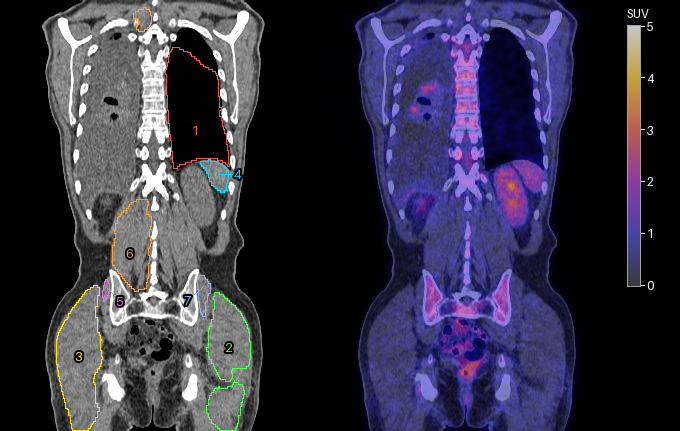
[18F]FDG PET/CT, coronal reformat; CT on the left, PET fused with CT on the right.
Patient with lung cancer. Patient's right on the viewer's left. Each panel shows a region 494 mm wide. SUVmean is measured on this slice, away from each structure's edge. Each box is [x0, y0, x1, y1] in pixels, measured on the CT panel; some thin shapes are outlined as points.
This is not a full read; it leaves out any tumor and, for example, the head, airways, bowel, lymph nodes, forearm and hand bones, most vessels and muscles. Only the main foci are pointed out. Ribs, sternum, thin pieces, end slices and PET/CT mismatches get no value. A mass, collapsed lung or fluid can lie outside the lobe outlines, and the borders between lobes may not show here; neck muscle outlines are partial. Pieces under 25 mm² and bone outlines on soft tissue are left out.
The plane lies in the back part of the trunk.
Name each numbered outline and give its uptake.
1: lower lobe of the left lung, mean SUV 0.5
2: left gluteus maximus, mean SUV 0.6
3: right gluteus maximus, mean SUV 0.5
4: spleen, mean SUV 1.8
5: right gluteus medius
6: right paraspinal muscles, mean SUV 0.7
7: left gluteus medius, mean SUV 0.6
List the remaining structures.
Left kidney: [180, 167, 215, 224]; mean SUV 2.1
Right kidney: [105, 199, 108, 203]
Upper lobe of the left lung: [172, 28, 216, 72]; mean SUV 0.3
Left paraspinal muscles: [158, 199, 195, 284] and [158, 6, 177, 29]; mean SUV 0.6
Left iliac bone: [178, 268, 197, 325]; mean SUV 1.9
Left ischium: [182, 373, 196, 400]; mean SUV 0.8
Left pelvic bone: [185, 354, 191, 366]
Right iliac bone: [110, 270, 128, 325]; mean SUV 1.8
Right ischium: [102, 373, 123, 400]; mean SUV 0.9
Right pelvic bone: [115, 358, 117, 363]
Sacrum: [124, 287, 182, 321]; mean SUV 1.4
Left scapula: outline 240,11 248,13 248,18 233,43 237,88 237,113 236,121 233,123 230,119 236,104 236,94 233,87 233,52 230,45 214,32 218,32 223,36 229,34 236,23; mean SUV 1.1
Right scapula: outline 60,17 66,19 70,35 74,39 85,39 86,37 90,36 86,42 77,46 72,54 72,89 70,111 74,116 74,123 72,123 71,125 68,108 71,85 71,47 60,31 58,25 58,19; mean SUV 1.1
Vertebrae (parts of 17 levels): [152, 0, 156, 5] and [153, 13, 156, 21] and [169, 19, 174, 27] and [134, 21, 137, 25] and [145, 24, 161, 35] and [138, 36, 150, 44] and [158, 36, 167, 44] and [143, 51, 163, 65] and [142, 67, 163, 81] and [142, 82, 163, 96] and [142, 97, 165, 113] and [141, 114, 165, 128] and [143, 131, 149, 141] and [156, 131, 163, 141] and [142, 146, 147, 158] and [159, 146, 163, 158] and [140, 163, 165, 192] and [161, 186, 167, 200] and [142, 187, 146, 196] and [173, 193, 177, 200] and [151, 197, 158, 209] and [151, 221, 156, 237] and [151, 242, 156, 256] and [150, 262, 155, 273] and [150, 275, 156, 284]; mean SUV 1.9
Right ribs: [101, 19, 126, 31] and [128, 34, 136, 40] and [88, 45, 97, 55] and [138, 47, 142, 55] and [82, 66, 89, 74] and [81, 84, 87, 95] and [80, 103, 84, 115] and [77, 124, 81, 136] and [137, 127, 141, 136] and [136, 148, 139, 156] and [73, 150, 78, 162] and [75, 180, 80, 192] and [130, 180, 139, 190] and [86, 210, 90, 218]
Left ribs: outline 180,19 191,22 195,26 204,28 207,30 210,38 203,35 193,27 178,25 178,21 and [169, 34, 175, 40] and [163, 47, 168, 57] and [213, 51, 219, 61] and [163, 64, 164, 70] and [218, 69, 224, 81] and [220, 90, 226, 100] and [222, 109, 226, 121] and [165, 129, 167, 136] and [227, 131, 231, 143] and [165, 148, 169, 156] and [230, 156, 234, 168] and [167, 174, 172, 183] and [229, 182, 233, 194] and [222, 210, 224, 218]
Focal uptake in the chest, right of the midline, at [98, 107, 101, 111]: SUV up to 3.0 here.